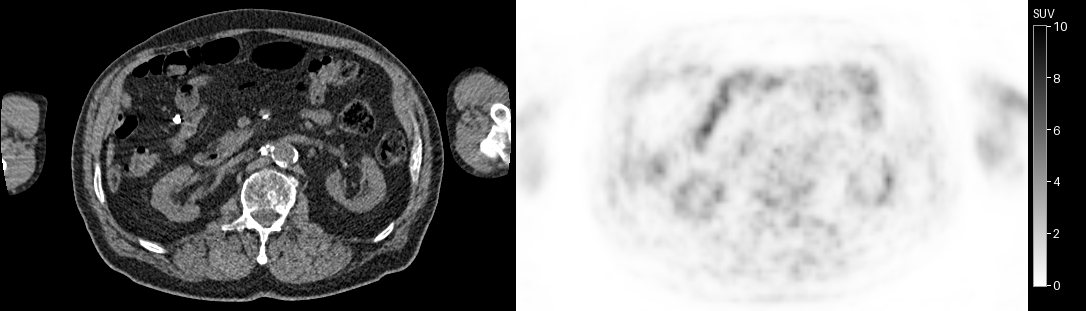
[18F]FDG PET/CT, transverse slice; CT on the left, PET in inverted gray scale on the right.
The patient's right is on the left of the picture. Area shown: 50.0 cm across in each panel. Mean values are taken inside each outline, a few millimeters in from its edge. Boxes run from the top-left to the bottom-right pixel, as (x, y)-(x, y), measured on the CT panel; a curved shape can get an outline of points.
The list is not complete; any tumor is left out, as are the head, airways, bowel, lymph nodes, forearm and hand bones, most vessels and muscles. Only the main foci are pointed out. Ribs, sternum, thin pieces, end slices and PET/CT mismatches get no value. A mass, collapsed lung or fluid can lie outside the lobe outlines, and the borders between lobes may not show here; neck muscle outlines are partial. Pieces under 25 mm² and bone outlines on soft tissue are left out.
Abdominal level.
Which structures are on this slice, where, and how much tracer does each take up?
Left kidney (326, 155)-(385, 212): mean SUV 2.3. Right kidney, (151, 166)-(199, 222), mean SUV 2.4. The pancreas is at (218, 129)-(251, 152), mean SUV 2.0. The stomach with its contents is at (248, 41)-(302, 68), mean SUV 0.1. Aorta (271, 141)-(297, 165): mean SUV 1.7. The IVC is at (231, 152)-(247, 163). Left paraspinal muscles (269, 235)-(345, 280): mean SUV 1.2. The right paraspinal muscles are at (178, 233)-(256, 277), mean SUV 0.9. Left psoas muscle at (297, 203)-(305, 220). The right psoas muscle is at (223, 198)-(236, 214). Vertebra, outline (261, 170) (276, 170) (297, 181) (293, 205) (285, 214) (273, 208) (248, 212) (263, 229) (282, 220) (279, 229) (269, 232) (263, 243) (263, 263) (258, 262) (261, 238) (256, 228) (223, 229) (243, 215) (241, 190) (244, 181), mean SUV 2.3. The right ribs are at (94, 164)-(103, 200) and (140, 240)-(162, 252). Left ribs at (411, 149)-(420, 174) and (375, 223)-(393, 240).
On PET there is increased uptake at (370, 176)-(374, 185), in or next to the left kidney (SUV up to 5.3 here).
Further areas of uptake in the abdomen or pelvis: (182, 82)-(212, 137) and (351, 86)-(356, 92); brightest of these: SUV up to 6.7 here.